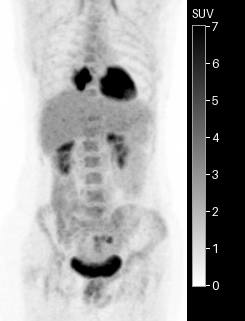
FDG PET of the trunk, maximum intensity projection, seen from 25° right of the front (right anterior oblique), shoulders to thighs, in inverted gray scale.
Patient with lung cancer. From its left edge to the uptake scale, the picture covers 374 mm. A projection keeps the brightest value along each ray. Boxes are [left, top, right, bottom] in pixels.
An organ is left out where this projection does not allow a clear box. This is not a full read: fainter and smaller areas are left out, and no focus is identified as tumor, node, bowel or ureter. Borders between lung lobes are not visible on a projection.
Heart, [75, 59, 138, 108], peak above SUV 7, the top of the scale. Liver, [38, 88, 150, 159], projected value about SUV 2.6. Left kidney, [102, 130, 135, 171], peak SUV 6.8 in this picture. The right kidney is at [47, 137, 81, 177], peak SUV 6.8 in this picture. Urinary bladder [69, 253, 123, 279]: peak above SUV 7, the top of the scale.
Further increased uptake at [86, 286, 93, 296] and [105, 236, 113, 243] (highest among them: peak SUV 5.3 in this picture) lies outside the named organs, though on this projection it may overlap them.